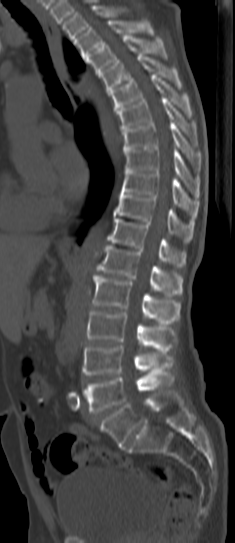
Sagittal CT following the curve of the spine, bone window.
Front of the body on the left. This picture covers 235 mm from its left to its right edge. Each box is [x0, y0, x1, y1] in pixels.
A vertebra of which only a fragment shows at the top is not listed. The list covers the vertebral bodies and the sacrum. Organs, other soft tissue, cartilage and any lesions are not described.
T1 at [53, 1, 71, 19] (only partly shown). T2: [63, 16, 86, 36]. T3: [75, 31, 99, 52]. T4: [88, 47, 115, 68]. The T5 vertebra is at [102, 63, 128, 88]. The T6 vertebra is at [111, 82, 138, 107]. T7: [120, 102, 149, 126]. T8 at [123, 127, 157, 148]. T9 at [126, 150, 158, 170]. The T10 vertebra is at [123, 172, 158, 194]. The T11 vertebra is at [117, 195, 155, 220]. T12 at [112, 219, 146, 246]. The L1 vertebra is at [102, 246, 138, 275]. L2: [94, 277, 130, 306]. The L3 vertebra is at [87, 312, 125, 339]. The L4 vertebra is at [84, 348, 121, 374]. L5 at [86, 378, 124, 410]. The sacrum and coccyx are at [101, 405, 213, 515].